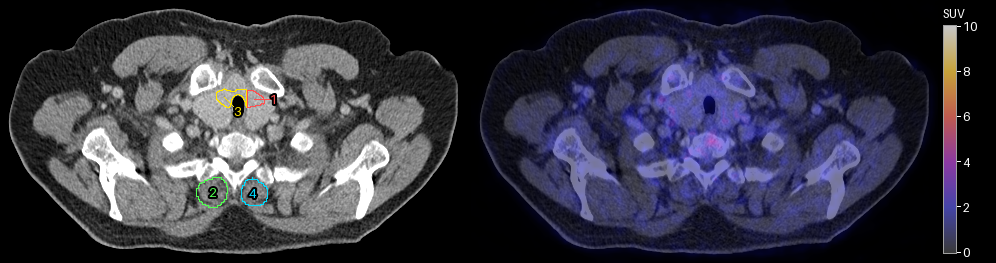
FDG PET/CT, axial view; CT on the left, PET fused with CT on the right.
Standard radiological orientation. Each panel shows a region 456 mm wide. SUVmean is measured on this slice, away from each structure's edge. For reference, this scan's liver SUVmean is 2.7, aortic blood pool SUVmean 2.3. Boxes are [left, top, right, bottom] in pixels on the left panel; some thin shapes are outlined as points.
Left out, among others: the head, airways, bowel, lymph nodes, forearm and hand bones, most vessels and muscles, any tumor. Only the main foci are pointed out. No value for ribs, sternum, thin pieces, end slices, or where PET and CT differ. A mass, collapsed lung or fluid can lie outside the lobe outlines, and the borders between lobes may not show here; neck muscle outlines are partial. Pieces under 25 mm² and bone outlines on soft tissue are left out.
The slice passes through the thoracic inlet.
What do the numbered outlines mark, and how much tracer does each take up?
1: left thyroid lobe
2: right deep back muscles, SUVmean about 1.2
3: right thyroid lobe, SUVmean about 1.5, below the liver
4: left deep back muscles, SUVmean about 1.1
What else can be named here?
Left clavicle: [251, 67, 283, 96]; SUVmean about 1.6
Right clavicle: [190, 64, 220, 94]; SUVmean about 1.7
Left scapula: [335, 141, 388, 218]; SUVmean about 1.3
Right scapula: outline 97,129 102,129 114,149 133,163 135,172 143,180 119,178 116,181 114,196 120,220 110,215 111,202 100,180 100,166 82,151 88,135; SUVmean about 1.2
Vertebrae (parts of two levels): [218, 133, 254, 156] and [198, 159, 227, 181] and [244, 160, 255, 167] and outline 219,165 227,166 233,173 238,173 247,166 257,165 241,180 240,184 235,186 235,189 224,173 219,170 and [256, 168, 272, 182]; SUVmean about 2.3
Right ribs: [164, 134, 181, 150] and [167, 159, 206, 176]
Left ribs: [292, 134, 311, 150] and [271, 167, 303, 180]